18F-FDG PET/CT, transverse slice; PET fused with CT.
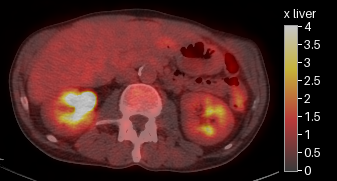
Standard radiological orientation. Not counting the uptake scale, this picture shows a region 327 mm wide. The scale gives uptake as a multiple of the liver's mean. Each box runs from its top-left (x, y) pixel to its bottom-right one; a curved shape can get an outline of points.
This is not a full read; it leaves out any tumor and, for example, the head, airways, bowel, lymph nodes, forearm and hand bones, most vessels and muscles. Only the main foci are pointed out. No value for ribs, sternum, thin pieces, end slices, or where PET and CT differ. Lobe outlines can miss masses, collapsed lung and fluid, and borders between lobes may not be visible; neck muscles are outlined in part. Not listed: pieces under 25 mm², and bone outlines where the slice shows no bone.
The slice passes through the abdomen.
The left kidney is at (180, 92) to (233, 144), about 1.5 x liver. Right kidney, (41, 87) to (94, 135), about 1.9 x liver. Liver (27, 17) to (199, 103): here 1.0 times the whole liver's mean. Pancreas, (129, 49) to (163, 63), about 0.9 x liver. Stomach with its contents, (170, 41) to (223, 73), about 0.9 x liver. The aorta is at (138, 65) to (156, 82), about 0.8 x liver. The IVC is at (116, 67) to (135, 81). Left paraspinal muscles, (143, 136) to (191, 166), about 0.6 x liver. Right paraspinal muscles, (80, 131) to (130, 163), about 0.6 x liver. Left psoas muscle, (162, 98) to (176, 126), about 0.3 x liver. The right psoas muscle is at (101, 92) to (117, 117), about 0.4 x liver. Vertebrae (parts of two levels) (96, 84) to (160, 141) and (125, 128) to (150, 161): about 1.3 x liver. Right ribs at (21, 100) to (27, 109) and (47, 136) to (55, 141).
Increased uptake in or close to the left kidney lies at (199, 124) to (213, 135) and (205, 105) to (224, 121); brightest of these: up to 3.5 x liver. On PET there is increased uptake at (58, 91) to (96, 126), in or next to the right kidney (peak above the display maximum of 4 x liver).